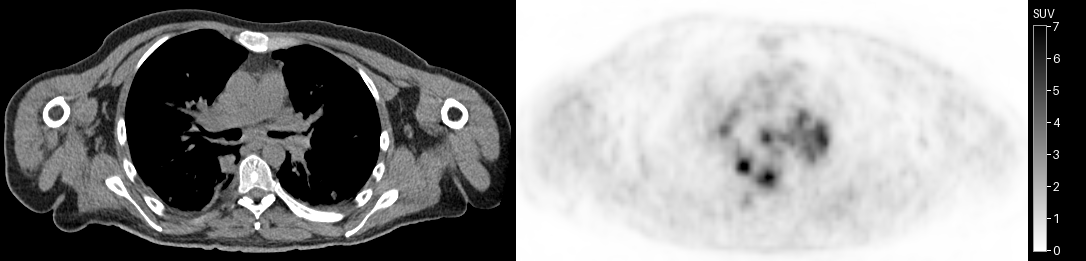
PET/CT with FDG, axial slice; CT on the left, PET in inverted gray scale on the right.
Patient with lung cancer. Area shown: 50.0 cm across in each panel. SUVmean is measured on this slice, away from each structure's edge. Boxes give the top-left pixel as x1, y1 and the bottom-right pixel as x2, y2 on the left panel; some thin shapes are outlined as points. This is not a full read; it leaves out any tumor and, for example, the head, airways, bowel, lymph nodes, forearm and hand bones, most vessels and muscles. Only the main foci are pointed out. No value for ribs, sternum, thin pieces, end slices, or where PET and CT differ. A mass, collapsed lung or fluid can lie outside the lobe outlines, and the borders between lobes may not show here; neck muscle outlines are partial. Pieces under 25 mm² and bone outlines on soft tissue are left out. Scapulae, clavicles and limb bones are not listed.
The slice passes through the chest.
On this slice:
Left lower lobe: x1=277 y1=153 x2=370 y2=205; SUVmean 1.1
Right lower lobe: x1=149 y1=149 x2=231 y2=211 and x1=224 y1=146 x2=239 y2=160; SUVmean 1.0
Left upper lobe: x1=274 y1=46 x2=379 y2=171; SUVmean 0.6
Right upper lobe: x1=126 y1=30 x2=245 y2=183; SUVmean 0.6
Aorta: x1=228 y1=70 x2=256 y2=100 and x1=263 y1=143 x2=285 y2=166; SUVmean 1.7
Pulmonary artery: x1=229 y1=70 x2=290 y2=126; SUVmean 1.5 away from the focus
Left deep back muscles: x1=263 y1=207 x2=296 y2=231; SUVmean 0.9
Right deep back muscles: x1=217 y1=209 x2=251 y2=231; SUVmean 1.0
Sternum: x1=239 y1=31 x2=270 y2=51
Vertebrae (parts of two levels): x1=240 y1=155 x2=273 y2=192 and x1=261 y1=195 x2=273 y2=202 and x1=238 y1=198 x2=274 y2=217
Right ribs: x1=135 y1=38 x2=166 y2=71 and x1=118 y1=120 x2=125 y2=145 and x1=124 y1=161 x2=136 y2=180 and x1=146 y1=196 x2=163 y2=214
Left ribs: x1=360 y1=72 x2=377 y2=100 and x1=380 y1=132 x2=387 y2=149 and x1=374 y1=164 x2=384 y2=180 and outline 275,185 302,206 315,212 336,213 340,215 339,219 314,220 300,216 275,192 and x1=355 y1=190 x2=370 y2=206
Focal uptake in the chest, right of the midline, next to the right lower lobe and the spine, at x1=219 y1=149 x2=239 y2=182: peak above SUV 7, the top of the scale. There is a focus of increased uptake in the spine (peak above SUV 7, the top of the scale), at x1=241 y1=169 x2=259 y2=189. There is a focus of increased uptake in the chest, left of the midline, next to the left upper lobe and the left lower lobe (peak SUV 5.9 in this picture), at x1=284 y1=120 x2=313 y2=163. A focus of increased uptake lies in the chest, near the midline, next to the aorta, at x1=244 y1=128 x2=281 y2=152; peak SUV 5.8 in this picture. Focal uptake at the edge of the pulmonary artery, at x1=282 y1=114 x2=288 y2=127: peak SUV 4.7 in this picture. A focus of increased uptake lies in the chest, right of the midline, next to the right upper lobe, at x1=202 y1=110 x2=221 y2=137; peak SUV 4.2 in this picture.